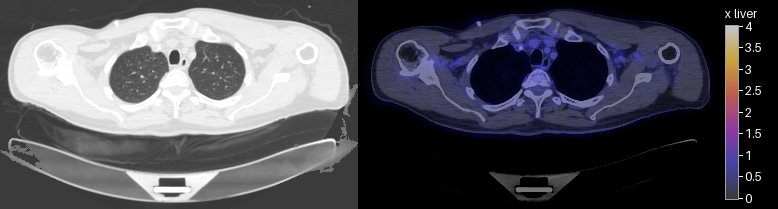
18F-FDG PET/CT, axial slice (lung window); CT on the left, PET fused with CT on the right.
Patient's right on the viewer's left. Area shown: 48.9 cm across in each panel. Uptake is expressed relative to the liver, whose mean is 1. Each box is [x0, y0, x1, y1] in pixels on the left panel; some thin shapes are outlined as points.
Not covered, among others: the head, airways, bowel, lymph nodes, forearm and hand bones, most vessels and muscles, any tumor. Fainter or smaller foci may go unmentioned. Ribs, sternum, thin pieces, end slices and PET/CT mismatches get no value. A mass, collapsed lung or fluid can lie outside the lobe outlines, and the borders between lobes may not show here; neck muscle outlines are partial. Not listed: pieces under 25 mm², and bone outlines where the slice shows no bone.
Thoracic level.
The left upper lobe is at [188, 41, 243, 99], mean uptake 0.2 times the liver's. Right upper lobe, [110, 46, 167, 102], mean uptake 0.2 times the liver's. Left deep back muscles [180, 99, 200, 116]: mean uptake 0.3 times the liver's. Right deep back muscles [153, 99, 173, 115]: mean uptake 0.3 times the liver's. Left clavicle at [191, 23, 197, 33]. Right clavicle: [149, 26, 158, 39]. Left humerus, [296, 42, 317, 63], mean uptake 0.1 times the liver's. Right humerus, [34, 40, 66, 75], mean uptake 0.2 times the liver's. The left scapula is at outline 280,72 288,73 286,81 276,83 265,97 239,109 234,113 232,119 229,118 235,110 264,96 268,92 274,76. Right scapula outline 67,60 71,61 72,72 86,98 102,108 116,112 122,120 113,113 97,108 87,101 74,85 65,84 57,77: mean uptake 0.3 times the liver's. Sternum: [155, 18, 190, 29]. Vertebrae (parts of two levels) [164, 70, 188, 86] and [182, 90, 188, 92] and outline 163,91 174,96 187,93 189,91 189,94 180,99 175,117 174,102 165,96 and [191, 97, 198, 104] and [155, 99, 161, 105]: mean uptake 0.6 times the liver's. Right ribs at [130, 38, 145, 49] and [105, 55, 115, 73] and outline 162,83 163,88 152,103 135,110 128,110 121,107 140,104 156,93 161,88 and [105, 88, 111, 98]. Left ribs at [203, 31, 220, 41] and [235, 43, 246, 58] and [244, 74, 251, 85] and [197, 93, 240, 106].